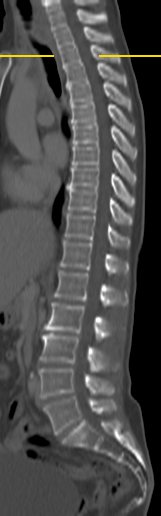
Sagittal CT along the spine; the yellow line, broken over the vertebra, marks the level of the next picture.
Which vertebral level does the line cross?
Level: T3.
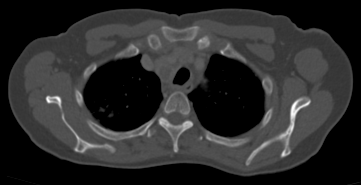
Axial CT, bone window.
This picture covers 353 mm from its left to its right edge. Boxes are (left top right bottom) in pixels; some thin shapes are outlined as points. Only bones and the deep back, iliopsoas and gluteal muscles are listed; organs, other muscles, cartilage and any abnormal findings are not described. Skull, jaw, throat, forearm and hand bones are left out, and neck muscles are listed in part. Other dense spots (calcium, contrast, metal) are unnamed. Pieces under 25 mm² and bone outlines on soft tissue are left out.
Structures:
T3: (164 91 190 113) and outline 160,119 165,119 172,125 182,124 186,120 190,120 193,124 177,137 176,152 171,134 161,126 158,121
Part of T4: (148 130 154 135)
Left rib 1: (221 39 245 63)
Left rib 2: (263 77 271 95)
Left rib 3: (261 108 271 127)
Left rib 4: (203 131 248 146)
Right rib 1: (115 43 139 60)
Right rib 2: (84 65 96 78)
Right rib 3: (75 91 82 106)
Right rib 4: outline 158,115 145,133 118,140 100,135 87,123 87,120 90,120 104,130 125,133 141,127
Sternum: (158 26 201 41)
Left clavicle: (196 35 210 48)
Right clavicle: (147 33 162 49)
Left scapula: outline 300,96 307,96 310,102 296,115 289,153 281,156 282,144 273,141 247,164 247,158 257,147 287,126 291,104
Right scapula: outline 49,95 61,98 64,118 81,138 91,143 110,144 114,149 110,151 103,147 93,147 82,152 76,151 76,138 63,121 59,107 46,101
Left paraspinal muscles: (180 131 205 150)
Right paraspinal muscles: (144 130 171 149)